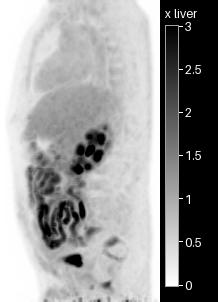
MIP of an FDG PET scan, seen from the left side, from the shoulders to the upper thighs; darker means more uptake.
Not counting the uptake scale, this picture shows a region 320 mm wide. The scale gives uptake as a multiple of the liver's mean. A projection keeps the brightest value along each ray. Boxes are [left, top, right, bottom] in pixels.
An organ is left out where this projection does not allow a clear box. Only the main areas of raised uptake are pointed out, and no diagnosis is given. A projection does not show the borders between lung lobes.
| Structure | Location | Uptake |
|---|---|---|
| liver | [23, 80, 120, 177] | projected value about 1.1 x the liver's mean |
| urinary bladder | [57, 251, 85, 270] | peak over 3 x liver, where the scale ends |
| kidney region | [63, 116, 115, 182] | peak over 3 x liver, where the scale ends |
Further increased uptake at [35, 194, 61, 250], [57, 199, 80, 244], [39, 174, 59, 195], [78, 199, 85, 220], [66, 186, 80, 200] and [51, 171, 54, 176] (highest among them: peak over 3 x liver, where the scale ends) lies outside the named organs, though on this projection it may overlap them.